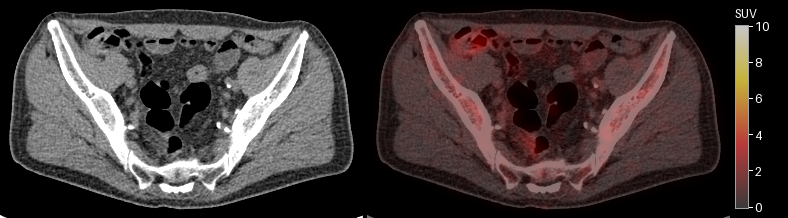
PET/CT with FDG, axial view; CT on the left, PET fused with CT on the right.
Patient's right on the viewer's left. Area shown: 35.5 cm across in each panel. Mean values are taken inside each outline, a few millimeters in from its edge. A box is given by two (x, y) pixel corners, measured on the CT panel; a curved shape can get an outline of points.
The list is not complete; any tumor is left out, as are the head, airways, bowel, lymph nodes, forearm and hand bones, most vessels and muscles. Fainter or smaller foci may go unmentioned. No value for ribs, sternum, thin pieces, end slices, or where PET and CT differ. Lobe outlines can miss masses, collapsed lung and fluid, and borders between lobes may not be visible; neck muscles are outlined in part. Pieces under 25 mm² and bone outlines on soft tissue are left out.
Pelvis.
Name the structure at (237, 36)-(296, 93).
Left iliopsoas, SUVmean 0.8.
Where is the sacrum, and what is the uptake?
At (128, 151)-(228, 192); SUVmean 1.2.
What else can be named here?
Left gluteus minimus: outline (308, 47) (319, 56) (310, 83) (296, 103) (273, 117) (274, 110) (296, 86) (302, 72) (303, 53); SUVmean 0.7
Right iliac artery: (126, 68)-(133, 75)
Right iliopsoas: (71, 42)-(125, 89); SUVmean 0.9
Left iliac vein: (231, 82)-(239, 90)
Right gluteus minimus: outline (48, 39) (54, 60) (65, 80) (84, 102) (87, 113) (66, 97) (46, 69) (45, 42); SUVmean 0.8
Right gluteus maximus: outline (34, 111) (44, 114) (72, 138) (125, 171) (135, 184) (135, 190) (128, 192) (84, 170) (35, 155) (29, 144) (29, 124); SUVmean 0.5
Right gluteus medius: outline (34, 51) (41, 56) (56, 89) (101, 136) (101, 141) (88, 140) (64, 121) (32, 103) (26, 87) (26, 68); SUVmean 0.6
Left ilium: outline (303, 31) (307, 38) (292, 89) (270, 111) (229, 170) (232, 124) (237, 114) (252, 96) (274, 80); SUVmean 1.6
Right iliac vein: (125, 76)-(135, 86)
Left gluteus medius: outline (319, 59) (327, 67) (330, 84) (324, 115) (304, 129) (265, 143) (263, 139) (277, 119) (303, 97); SUVmean 0.7
Left gluteus maximus: outline (319, 125) (325, 125) (332, 136) (332, 150) (324, 160) (283, 167) (239, 189) (222, 192) (220, 188) (226, 181) (262, 153); SUVmean 0.6
Left iliac artery: (225, 78)-(235, 87)
Right ilium: outline (51, 21) (58, 22) (85, 77) (95, 87) (107, 91) (115, 102) (125, 127) (124, 141) (128, 151) (125, 160) (120, 160) (88, 105) (66, 80) (48, 29); SUVmean 1.6